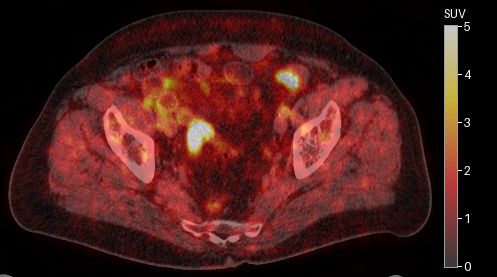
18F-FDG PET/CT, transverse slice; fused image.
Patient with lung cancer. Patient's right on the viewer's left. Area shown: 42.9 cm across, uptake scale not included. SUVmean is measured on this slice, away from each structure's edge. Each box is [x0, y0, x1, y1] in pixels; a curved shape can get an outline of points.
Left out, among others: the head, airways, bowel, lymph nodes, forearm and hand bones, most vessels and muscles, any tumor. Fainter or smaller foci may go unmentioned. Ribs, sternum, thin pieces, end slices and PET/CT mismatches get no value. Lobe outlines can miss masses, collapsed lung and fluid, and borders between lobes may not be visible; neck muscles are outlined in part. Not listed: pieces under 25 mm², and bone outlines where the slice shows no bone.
The slice passes through the pelvis.
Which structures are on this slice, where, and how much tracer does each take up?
Anatomy and uptake:
- Left external iliac artery: [278, 106, 289, 117]
- Right external iliac artery: [156, 109, 166, 129]
- Left external iliac vein: [275, 116, 287, 132]
- Right external iliac vein: [164, 118, 177, 135]
- Left gluteus maximus: [262, 176, 389, 243]; SUVmean 1.0
- Right gluteus maximus: [56, 184, 187, 245]; SUVmean 0.9
- Left gluteus medius: [325, 107, 397, 180]; SUVmean 1.2
- Right gluteus medius: [51, 121, 112, 185]; SUVmean 1.4
- Left gluteus minimus: outline 356,104 367,107 360,134 337,162 322,169 344,135 350,110; SUVmean 1.3
- Right gluteus minimus: outline 82,113 90,113 97,121 101,137 117,153 127,171 107,162 91,148 79,120; SUVmean 1.3
- Left iliopsoas: [290, 79, 360, 125]; SUVmean 1.4
- Right iliopsoas: [88, 90, 154, 132]; SUVmean 1.5
- Left ilium: [293, 101, 340, 177]; SUVmean 1.6
- Right ilium: [104, 107, 154, 182]; SUVmean 1.6
- Sacrum: [182, 220, 261, 243]; SUVmean 1.1
There is also increased uptake at [278, 73, 296, 87] (peak above SUV 5, the top of the scale), outside the named organs. Uptake is also increased at [188, 122, 209, 149] (peak above SUV 5, the top of the scale).